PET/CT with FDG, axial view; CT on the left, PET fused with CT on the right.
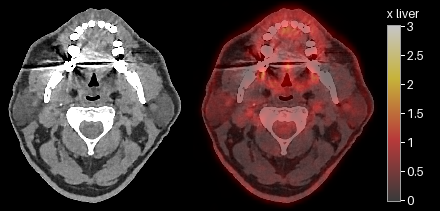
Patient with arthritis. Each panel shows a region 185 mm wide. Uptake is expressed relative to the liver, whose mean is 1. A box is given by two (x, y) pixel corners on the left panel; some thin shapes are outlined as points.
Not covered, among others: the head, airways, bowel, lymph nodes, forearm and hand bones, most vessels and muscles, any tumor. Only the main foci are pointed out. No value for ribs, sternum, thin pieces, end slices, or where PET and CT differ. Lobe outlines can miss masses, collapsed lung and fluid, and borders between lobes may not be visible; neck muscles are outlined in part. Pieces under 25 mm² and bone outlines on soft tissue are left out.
Level of the upper cervical spine.
Anatomy and uptake:
Cervical vertebra: (67, 107)-(115, 155); about 0.6 x liver